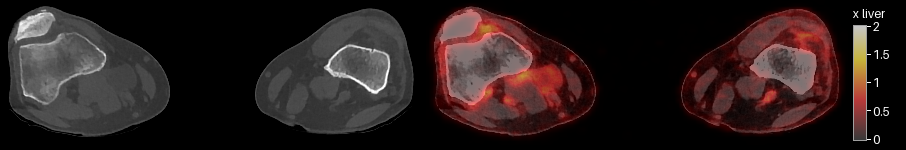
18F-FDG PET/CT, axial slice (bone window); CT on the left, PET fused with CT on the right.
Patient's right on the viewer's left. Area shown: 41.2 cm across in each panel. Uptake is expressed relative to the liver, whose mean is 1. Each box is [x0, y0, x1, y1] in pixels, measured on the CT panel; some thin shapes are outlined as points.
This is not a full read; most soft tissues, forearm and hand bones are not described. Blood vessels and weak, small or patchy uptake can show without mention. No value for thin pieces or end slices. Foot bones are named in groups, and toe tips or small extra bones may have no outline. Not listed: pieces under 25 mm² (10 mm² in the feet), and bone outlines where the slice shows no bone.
Level of the knees.
Outlined structures:
- Left femur: [324, 43, 391, 93]; mean uptake 0.1 times the liver's
- Right femur: [19, 31, 107, 104]; mean uptake 0.1 times the liver's
- Right patella: [14, 8, 54, 41]; mean uptake 0.2 times the liver's
Focal uptake in the right knee region, next to the right femur, at [51, 24, 71, 38]: peak uptake 1.2 times the liver's mean. A focus of increased uptake lies in the right knee region, next to the right femur, at [86, 70, 110, 82]; peak uptake 1.2 times the liver's mean. Focal uptake in the right knee region, next to the right femur, at [58, 89, 65, 97]: peak uptake 1.0 times the liver's mean. A blood vessel, other physiologic uptake, inflammation or a lesion can look like this.